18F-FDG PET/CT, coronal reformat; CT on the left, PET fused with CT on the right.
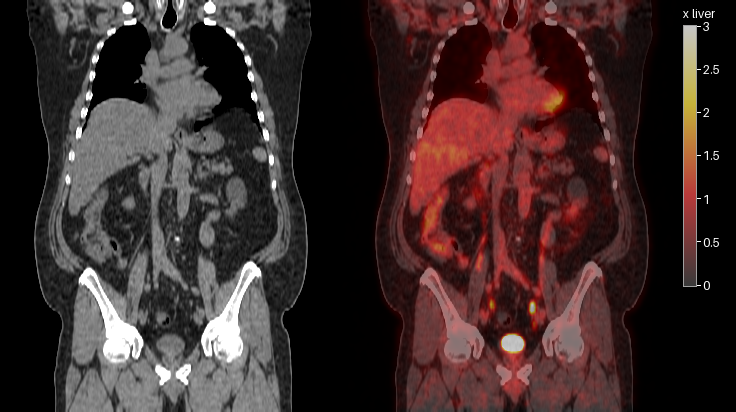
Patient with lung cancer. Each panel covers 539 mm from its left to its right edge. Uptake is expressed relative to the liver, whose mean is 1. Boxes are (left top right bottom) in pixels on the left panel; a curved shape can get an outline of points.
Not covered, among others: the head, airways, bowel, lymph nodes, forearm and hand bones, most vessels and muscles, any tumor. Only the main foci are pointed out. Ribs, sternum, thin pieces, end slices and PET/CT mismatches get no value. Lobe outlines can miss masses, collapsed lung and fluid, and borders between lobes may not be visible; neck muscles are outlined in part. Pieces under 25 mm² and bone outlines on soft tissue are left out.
The plane lies in the middle of the trunk.
| Structure | Location | Uptake |
|---|---|---|
| left adrenal gland | (197 162 209 180) | - |
| urinary bladder | (157 334 184 352) | peak above 3 times the liver's mean, the top of the scale |
| left kidney | (225 181 245 217) | - |
| right kidney | (122 197 135 208) | - |
| liver | (68 100 156 214) and (163 137 172 149) | mean uptake on this slice 1.1 times the whole liver's mean |
| left lower lobe | outline 234,94 250,94 258,124 254,121 254,114 251,114 246,108 239,108 238,105 231,105 230,108 222,108 221,111 217,111 224,100 227,97 233,97 and (195 119 209 130) | mean uptake 0.3 times the liver's |
| right lower lobe | outline 93,84 103,84 104,87 118,87 119,91 135,91 136,94 144,94 144,99 139,102 138,99 127,99 126,96 109,96 108,99 100,99 88,111 93,96 | mean uptake 0.3 times the liver's |
| right middle lobe | (94 75 145 93) | mean uptake 0.3 times the liver's |
| left upper lobe | (192 22 250 99) | mean uptake 0.3 times the liver's |
| right upper lobe | (96 22 149 77) | mean uptake 0.3 times the liver's |
| pancreas | (208 159 233 174) | mean uptake 0.4 times the liver's |
| spleen | (252 147 265 161) | mean uptake 0.6 times the liver's |
| stomach | (186 128 223 152) | mean uptake 0.7 times the liver's |
| left thyroid lobe | (178 6 184 21) | - |
| right thyroid lobe | (156 6 161 18) | - |
| myocardium | (195 84 219 118) | mean uptake 1.6 times the liver's |
| left atrium | (158 78 199 111) | mean uptake 0.9 times the liver's |
| right atrium | (157 100 174 114) | - |
| left ventricle | (195 91 209 108) | - |
| aorta | (177 169 191 217) and (163 37 186 55) | mean uptake 0.8 times the liver's |
| left iliac artery | (191 287 197 292) and (199 309 203 317) and (183 284 187 286) | - |
| right iliac artery | (145 284 150 289) | - |
| right external iliac artery | (139 312 142 317) | - |
| left common iliac vein | (162 259 180 280) | - |
| left external iliac vein | (194 312 202 324) | - |
| right common iliac vein | (153 259 162 280) | - |
| right external iliac vein | (140 315 145 324) | - |
| inferior vena cava | (150 112 176 258) | mean uptake 0.8 times the liver's |
| portal and splenic vein | (203 159 209 164) | - |
| pulmonary artery | (159 59 191 77) | mean uptake 0.8 times the liver's |
| left gluteus medius | (248 278 268 342) | mean uptake 0.3 times the liver's |
| right gluteus medius | (72 287 90 352) | mean uptake 0.4 times the liver's |
| left gluteus minimus | (240 293 254 345) | mean uptake 0.4 times the liver's |
| right gluteus minimus | (88 293 101 339) | mean uptake 0.4 times the liver's |
| left iliopsoas | (198 259 239 320) and (229 368 241 386) | mean uptake 0.3 times the liver's |
| right iliopsoas | (101 259 144 324) and (103 368 116 386) | mean uptake 0.4 times the liver's |
| left ilium and acetabulum | outline 246,262 253,262 259,268 260,277 252,277 242,293 237,312 238,333 225,333 221,339 216,339 215,342 213,339 210,343 211,355 205,355 201,342 205,328 210,324 210,321 220,317 232,299 | mean uptake 0.4 times the liver's |
| left pubic bone | (176 365 190 383) | mean uptake 0.5 times the liver's |
| right ilium and acetabulum | outline 86,268 91,268 91,271 96,275 104,296 114,309 119,320 122,321 122,324 135,328 138,336 141,337 143,352 140,353 138,358 133,358 132,350 128,349 126,342 119,342 118,339 109,339 106,336 103,312 98,300 89,286 86,286 85,283 79,283 81,275 84,274 | mean uptake 0.4 times the liver's |
| right pubic bone | (156 365 169 383) | - |
| left clavicle | (204 3 214 11) | - |
| right clavicle | (123 3 132 11) | - |
| left femur | (214 334 242 361) | mean uptake 0.2 times the liver's |
| right femur | (103 337 129 364) | mean uptake 0.3 times the liver's |
| right ribs | (125 19 135 24) and (108 28 114 36) and (98 41 102 49) and (92 56 97 61) and (90 72 94 80) and (86 91 91 99) and (81 109 86 118) and (76 128 81 139) and (69 150 73 158) and (66 175 69 183) | - |
| left ribs | (204 16 215 24) and (226 28 233 36) and (238 44 243 49) and (245 56 250 65) and (248 72 253 80) and (251 91 256 102) and (258 112 263 121) and (263 128 268 139) and (269 156 273 164) and (272 181 275 189) | - |
Further areas of uptake in the abdomen or pelvis: (189 303 193 311); peak above 3 times the liver's mean, the top of the scale.